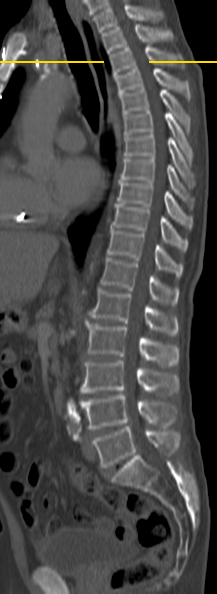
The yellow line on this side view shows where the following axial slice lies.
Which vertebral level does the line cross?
The line runs through the body of T3.
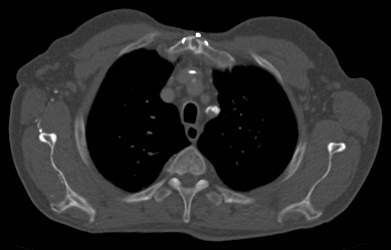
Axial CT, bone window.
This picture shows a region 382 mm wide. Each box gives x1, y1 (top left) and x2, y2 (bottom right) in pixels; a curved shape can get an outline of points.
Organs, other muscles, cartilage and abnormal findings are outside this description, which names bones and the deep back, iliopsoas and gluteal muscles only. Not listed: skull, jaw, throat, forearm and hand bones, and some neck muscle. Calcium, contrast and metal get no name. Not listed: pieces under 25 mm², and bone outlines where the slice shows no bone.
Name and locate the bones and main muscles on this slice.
Structures:
- T3: x1=171 y1=146 x2=204 y2=175 and outline 170,183 177,183 184,188 193,188 196,185 207,183 206,187 193,194 187,221 184,221 184,199 178,189
- Part of T4: x1=154 y1=188 x2=169 y2=201 and x1=207 y1=193 x2=221 y2=204 and x1=168 y1=179 x2=180 y2=184 and x1=196 y1=180 x2=206 y2=184
- Left rib 2: x1=255 y1=56 x2=281 y2=81
- Left rib 3: x1=282 y1=143 x2=304 y2=181
- Left rib 4: x1=221 y1=189 x2=252 y2=202
- Right rib 2: x1=118 y1=40 x2=144 y2=56
- Right rib 3: x1=76 y1=117 x2=87 y2=165
- Right rib 4: x1=124 y1=182 x2=162 y2=201
- Sternum: x1=167 y1=34 x2=227 y2=65
- Left scapula: outline 329,142 342,142 345,147 332,155 327,174 312,190 312,205 321,214 309,219 300,211 289,210 279,219 280,211 301,200 326,171
- Right scapula: outline 39,128 56,134 54,163 69,185 93,206 95,215 92,220 86,211 76,206 59,212 52,209 51,204 63,198 64,187 51,163 48,145 39,139
- Left paraspinal muscles: x1=193 y1=196 x2=226 y2=219
- Right paraspinal muscles: x1=148 y1=194 x2=181 y2=216